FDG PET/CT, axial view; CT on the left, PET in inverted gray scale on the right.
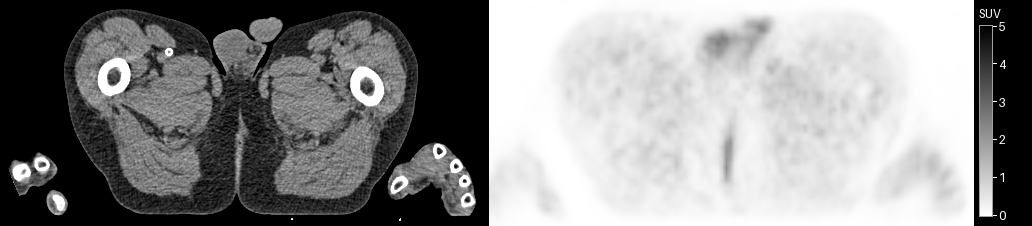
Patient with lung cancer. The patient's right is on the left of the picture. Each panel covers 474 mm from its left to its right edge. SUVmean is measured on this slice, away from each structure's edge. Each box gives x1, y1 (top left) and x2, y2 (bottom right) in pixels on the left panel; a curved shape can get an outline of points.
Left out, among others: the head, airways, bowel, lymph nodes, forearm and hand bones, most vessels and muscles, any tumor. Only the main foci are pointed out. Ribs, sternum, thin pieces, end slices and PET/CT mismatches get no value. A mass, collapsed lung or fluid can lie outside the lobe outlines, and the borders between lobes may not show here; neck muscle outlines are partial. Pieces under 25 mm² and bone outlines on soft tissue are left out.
Level of the upper thighs, below the pelvic bones.
Structures:
Left gluteus maximus: x1=278 y1=122 x2=376 y2=194; SUVmean 0.5
Right gluteus maximus: x1=112 y1=113 x2=197 y2=190; SUVmean 0.6
Left femur: x1=351 y1=66 x2=383 y2=106; SUVmean 0.4
Right femur: x1=98 y1=58 x2=130 y2=96; SUVmean 0.5